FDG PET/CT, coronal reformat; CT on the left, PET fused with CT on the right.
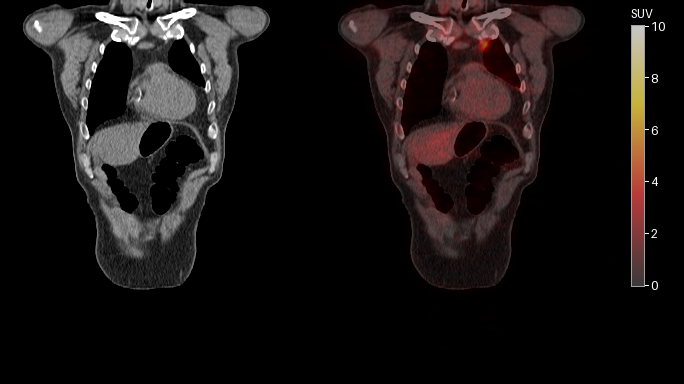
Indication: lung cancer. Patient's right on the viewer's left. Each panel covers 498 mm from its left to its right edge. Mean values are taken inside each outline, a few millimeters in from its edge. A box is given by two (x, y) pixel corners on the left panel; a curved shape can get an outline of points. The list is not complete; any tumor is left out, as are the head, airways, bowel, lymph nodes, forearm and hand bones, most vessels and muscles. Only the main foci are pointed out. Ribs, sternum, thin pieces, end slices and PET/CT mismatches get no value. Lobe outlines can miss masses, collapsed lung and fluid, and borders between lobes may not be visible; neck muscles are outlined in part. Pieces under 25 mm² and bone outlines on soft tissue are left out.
The plane lies in the front part of the trunk.
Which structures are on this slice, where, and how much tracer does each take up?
Liver, (89, 124)-(148, 164), mean SUV 1.7. Middle lobe of the right lung (86, 84)-(126, 134): mean SUV 0.3. Upper lobe of the left lung, (168, 39)-(204, 85), mean SUV 0.8. Upper lobe of the right lung (91, 41)-(130, 87): mean SUV 0.4. Stomach with its contents (138, 122)-(172, 156): mean SUV 0.5. Left lobe of the thyroid at (152, 0)-(160, 6). The right lobe of the thyroid is at (136, 0)-(146, 10), mean SUV 1.1. The heart muscle is at (164, 79)-(195, 115), mean SUV 1.1. Left ventricle, (171, 86)-(191, 110), mean SUV 1.1. Right ventricle, (136, 66)-(182, 119), mean SUV 1.2. Left clavicle (157, 7)-(195, 31): mean SUV 0.9. The right clavicle is at (96, 13)-(137, 35), mean SUV 1.3. Right humerus: (34, 21)-(39, 31). The sternum is at (131, 34)-(138, 44). Right ribs at (111, 30)-(117, 40) and (100, 45)-(103, 53) and (92, 62)-(96, 72) and (86, 79)-(90, 89) and (82, 97)-(86, 108) and (80, 124)-(87, 138). Left ribs: (179, 26)-(182, 35) and (190, 43)-(193, 53) and (201, 64)-(204, 72) and (205, 81)-(210, 91) and (208, 101)-(213, 113) and (210, 124)-(216, 138).
There is a focus of increased uptake in the chest, left of the midline, next to the upper lobe of the left lung (SUV up to 5.4 here), at (164, 39)-(174, 50).